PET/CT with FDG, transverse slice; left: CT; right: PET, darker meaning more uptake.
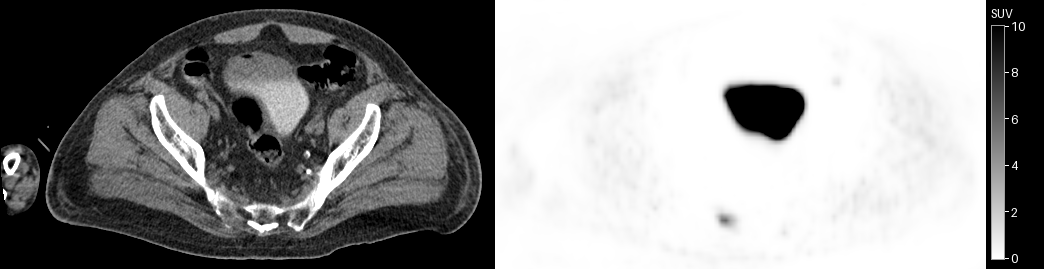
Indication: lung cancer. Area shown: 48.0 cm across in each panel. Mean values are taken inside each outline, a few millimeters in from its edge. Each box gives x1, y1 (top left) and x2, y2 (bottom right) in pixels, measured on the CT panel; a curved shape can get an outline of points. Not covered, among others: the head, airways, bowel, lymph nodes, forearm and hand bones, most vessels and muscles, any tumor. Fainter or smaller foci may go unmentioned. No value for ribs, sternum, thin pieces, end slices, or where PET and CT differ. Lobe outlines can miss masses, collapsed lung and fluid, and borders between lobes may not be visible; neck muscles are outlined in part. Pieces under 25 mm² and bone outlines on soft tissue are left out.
Pelvic level.
| Structure | Location | Uptake |
|---|---|---|
| left iliac artery | x1=306 y1=108 x2=323 y2=130 | - |
| right iliac artery | x1=197 y1=91 x2=208 y2=101 | - |
| left iliac vein | x1=309 y1=120 x2=323 y2=133 | - |
| right iliac vein | x1=208 y1=102 x2=219 y2=119 | - |
| left gluteus maximus | outline 394,182 433,183 439,188 439,195 430,201 375,207 346,216 320,232 309,232 315,220 330,213 352,194 | SUVmean 0.4 |
| right gluteus maximus | outline 95,170 136,174 171,188 210,210 219,220 222,232 208,232 187,219 142,202 106,195 91,184 89,177 | SUVmean 0.3 |
| left gluteus medius | x1=348 y1=114 x2=444 y2=189 | SUVmean 0.5 |
| right gluteus medius | outline 107,103 119,105 122,129 128,138 180,182 146,170 112,169 92,159 91,147 98,116 | SUVmean 0.4 |
| left gluteus minimus | outline 394,108 410,113 404,135 379,158 358,169 360,160 380,139 386,117 | SUVmean 0.3 |
| right gluteus minimus | outline 134,97 142,100 151,130 174,157 177,167 147,149 127,126 126,102 | SUVmean 0.2 |
| left iliopsoas | x1=328 y1=83 x2=388 y2=139 | SUVmean 0.0 |
| right iliopsoas | x1=146 y1=80 x2=207 y2=138 | SUVmean 0.0 |
| left ilium | outline 368,104 380,107 380,128 374,145 344,180 327,193 320,208 315,209 315,195 328,156 361,125 | SUVmean 0.0 |
| right ilium | outline 158,95 163,96 169,117 200,146 203,177 214,195 212,201 207,198 206,189 190,177 156,135 150,101 | SUVmean 0.0 |
| sacrum | x1=244 y1=193 x2=314 y2=232 and x1=215 y1=193 x2=237 y2=223 | SUVmean 0.1 away from the focus |
Focal uptake in the sacrum, at x1=225 y1=217 x2=233 y2=222: peak SUV 5.9 in this picture.
There is increased uptake at x1=228 y1=83 x2=309 y2=140 (peak above SUV 10, the top of the scale).